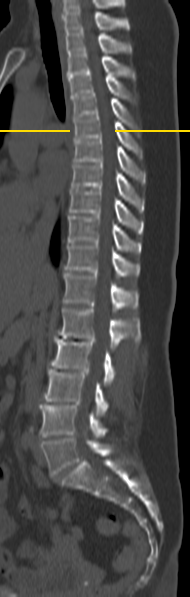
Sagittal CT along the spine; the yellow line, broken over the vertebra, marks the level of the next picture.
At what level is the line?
Level: T6.
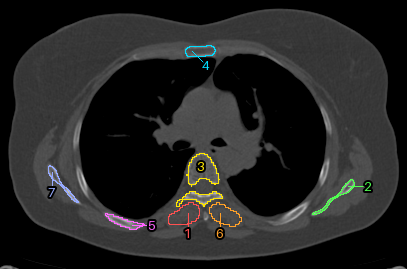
CT, axial slice, bone window.
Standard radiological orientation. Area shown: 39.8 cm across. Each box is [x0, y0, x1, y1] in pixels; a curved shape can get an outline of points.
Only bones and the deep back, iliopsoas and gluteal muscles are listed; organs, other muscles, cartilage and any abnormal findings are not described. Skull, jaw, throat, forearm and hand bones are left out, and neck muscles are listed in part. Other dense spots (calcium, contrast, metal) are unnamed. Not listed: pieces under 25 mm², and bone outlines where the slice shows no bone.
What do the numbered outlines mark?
1: right deep back muscles
2: left scapula
3: T6 vertebra
4: sternum
5: right 6th rib
6: left deep back muscles
7: right scapula
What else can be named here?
Part of T5: [203, 211, 207, 220]
Left 3rd rib: [263, 52, 281, 64]
Left 4th rib: [320, 107, 330, 133]
Left 5th rib: [319, 159, 328, 186]
Left 6th rib: [268, 202, 307, 224]
Right 3rd rib: [119, 58, 131, 67]
Right 4th rib: [74, 120, 81, 149]
Right 5th rib: [77, 167, 88, 198]